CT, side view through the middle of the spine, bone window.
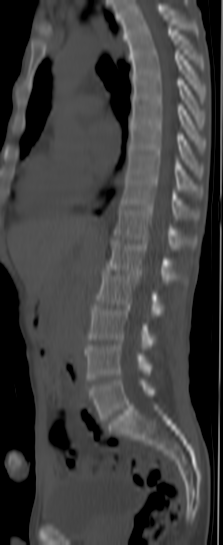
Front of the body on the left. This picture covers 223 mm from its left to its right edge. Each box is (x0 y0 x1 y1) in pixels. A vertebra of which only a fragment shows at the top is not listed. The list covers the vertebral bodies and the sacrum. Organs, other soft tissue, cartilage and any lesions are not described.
The vertebral bodies shown are:
T3: (112 0 134 14) (cut by the top edge)
T4: (120 10 145 34)
T5: (126 30 152 54)
T6: (131 55 159 74)
T7: (133 75 160 99)
T8: (131 100 161 124)
T9: (130 125 160 149)
T10: (127 145 159 179)
T11: (122 175 156 209)
T12: (116 210 151 234)
L1: (109 235 147 269)
L2: (97 270 141 304)
L3: (89 305 128 344)
L4: (86 345 121 379)
L5: (90 380 126 416)
Sacrum and coccyx: (108 405 199 524)